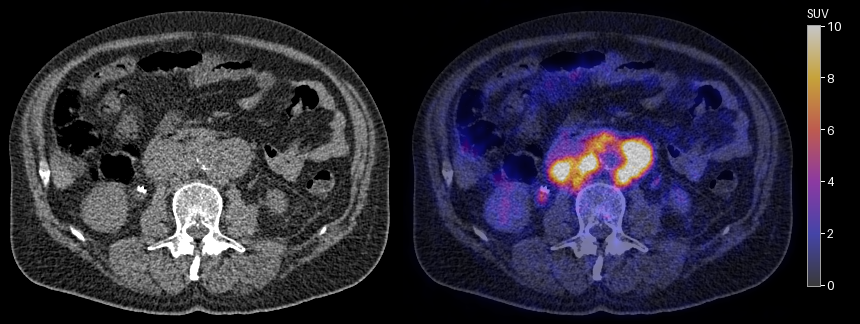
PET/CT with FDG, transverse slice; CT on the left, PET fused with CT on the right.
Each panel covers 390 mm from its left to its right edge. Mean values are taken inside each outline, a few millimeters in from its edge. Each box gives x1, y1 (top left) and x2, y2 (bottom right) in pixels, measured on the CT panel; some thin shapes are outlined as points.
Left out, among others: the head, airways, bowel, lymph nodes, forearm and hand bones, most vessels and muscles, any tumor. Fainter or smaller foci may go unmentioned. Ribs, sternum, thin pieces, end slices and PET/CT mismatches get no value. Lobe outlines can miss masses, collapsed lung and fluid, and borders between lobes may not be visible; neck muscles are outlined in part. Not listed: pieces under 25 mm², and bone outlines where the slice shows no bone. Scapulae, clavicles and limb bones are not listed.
Abdominal level.
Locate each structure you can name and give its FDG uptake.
Structures:
- Left kidney: x1=267 y1=191 x2=286 y2=213
- Right kidney: x1=83 y1=183 x2=126 y2=231
- Liver: x1=53 y1=171 x2=69 y2=188
- Aorta: x1=197 y1=148 x2=217 y2=170
- Left deep back muscles: x1=204 y1=251 x2=276 y2=291; SUVmean about 0.8
- Right deep back muscles: x1=115 y1=252 x2=186 y2=291; SUVmean about 0.8
- Left psoas: x1=226 y1=189 x2=256 y2=234; SUVmean about 1.0
- Right psoas: x1=141 y1=192 x2=166 y2=234; SUVmean about 1.1
- Vertebrae (parts of two levels): outline 193,182 210,185 218,191 221,197 218,230 243,246 243,252 233,247 214,252 213,243 202,239 210,233 210,228 201,222 184,228 190,241 184,242 177,256 166,245 148,248 175,235 173,197 182,186 and x1=204 y1=242 x2=212 y2=253 and x1=184 y1=243 x2=192 y2=253 and x1=190 y1=259 x2=198 y2=279; SUVmean about 1.7
- Right ribs: x1=40 y1=161 x2=49 y2=182 and x1=70 y1=226 x2=83 y2=239
There is also increased uptake at x1=144 y1=131 x2=250 y2=192 and x1=136 y1=190 x2=142 y2=202 (highest among them: peak over SUV 10, where the scale ends).